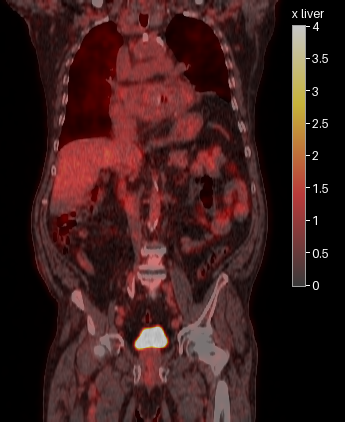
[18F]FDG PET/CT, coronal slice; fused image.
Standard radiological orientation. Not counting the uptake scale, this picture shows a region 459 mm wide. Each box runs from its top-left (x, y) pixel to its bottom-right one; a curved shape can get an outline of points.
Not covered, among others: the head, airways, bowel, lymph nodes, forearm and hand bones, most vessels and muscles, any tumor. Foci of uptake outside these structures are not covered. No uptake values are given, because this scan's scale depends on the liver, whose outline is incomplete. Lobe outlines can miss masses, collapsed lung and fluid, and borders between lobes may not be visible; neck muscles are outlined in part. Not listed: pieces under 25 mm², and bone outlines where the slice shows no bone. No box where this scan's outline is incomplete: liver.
The plane lies in the middle of the trunk.
| Structure | Location |
|---|---|
| urinary bladder | (135, 328) to (165, 349) |
| right lower lobe | (59, 113) to (110, 146) |
| right middle lobe | (63, 81) to (110, 130) |
| left upper lobe | (166, 16) to (229, 99) |
| right upper lobe | (68, 22) to (122, 90) |
| pancreas | (170, 150) to (186, 168) |
| stomach | (160, 113) to (203, 146) |
| left thyroid lobe | (149, 6) to (161, 27) |
| right thyroid lobe | (126, 0) to (137, 24) |
| myocardium | (170, 84) to (192, 115) |
| left atrium | (124, 84) to (169, 118) |
| right atrium | (111, 103) to (134, 127) |
| left ventricle | (169, 94) to (175, 108) |
| aorta | (134, 38) to (164, 58) and (147, 188) to (159, 230) |
| left iliac artery | (168, 300) to (174, 305) and (178, 316) to (181, 321) |
| right iliac artery | (126, 272) to (133, 296) and (115, 306) to (123, 315) |
| left iliac vein | (162, 281) to (171, 299) and (171, 319) to (179, 327) |
| right iliac vein | (116, 316) to (122, 327) |
| right common iliac vein | (133, 259) to (140, 277) |
| inferior vena cava | (124, 194) to (142, 249) and (130, 125) to (136, 140) and (113, 125) to (119, 137) |
| portal and splenic vein | (114, 169) to (123, 174) and (126, 172) to (129, 174) and (167, 163) to (170, 165) |
| pulmonary artery | (129, 59) to (172, 80) |
| left gluteus medius | (225, 288) to (242, 337) |
| left gluteus minimus | (214, 294) to (227, 340) |
| left iliopsoas | (171, 269) to (214, 324) and (208, 372) to (214, 380) |
| right iliopsoas | (84, 303) to (112, 337) and (77, 350) to (95, 374) |
| left ilium and acetabulum | outline (219, 275) (227, 275) (227, 280) (218, 291) (216, 297) (209, 322) (211, 333) (196, 333) (189, 343) (183, 344) (182, 352) (179, 352) (177, 334) (182, 328) (186, 328) (187, 325) (193, 325) (194, 322) (201, 318) (204, 309) (212, 299) |
| left pubic bone | (159, 366) to (167, 380) |
| right hip bone around the acetabulum | (101, 334) to (123, 352) |
| right ilium | (72, 291) to (83, 308) |
| right pubic bone | (133, 366) to (140, 383) |
| right hip bone | (87, 316) to (93, 333) |
| left clavicle | (195, 0) to (203, 2) |
| right clavicle | (92, 0) to (101, 5) |
| left femur | outline (193, 334) (207, 334) (207, 337) (211, 338) (216, 347) (228, 353) (227, 362) (219, 372) (219, 380) (224, 381) (227, 388) (229, 421) (214, 421) (217, 378) (211, 366) (207, 362) (203, 362) (202, 358) (198, 358) (194, 352) (192, 355) (187, 355) (187, 341) (193, 337) |
| right femur | (94, 344) to (104, 355) |
| vertebrae (parts of two levels) | (144, 250) to (164, 255) and (141, 259) to (162, 268) and (139, 275) to (164, 293) |
| right ribs | (95, 16) to (107, 24) and (72, 44) to (79, 52) and (67, 59) to (72, 65) and (64, 75) to (68, 83) and (63, 94) to (66, 105) and (59, 116) to (63, 124) and (54, 141) to (58, 149) and (51, 166) to (55, 174) |
| left ribs | (184, 13) to (194, 18) and (214, 31) to (221, 37) and (221, 44) to (226, 49) and (226, 59) to (230, 68) and (228, 78) to (234, 87) and (231, 100) to (237, 108) and (238, 122) to (244, 130) and (245, 147) to (249, 155) and (251, 184) to (255, 193) |